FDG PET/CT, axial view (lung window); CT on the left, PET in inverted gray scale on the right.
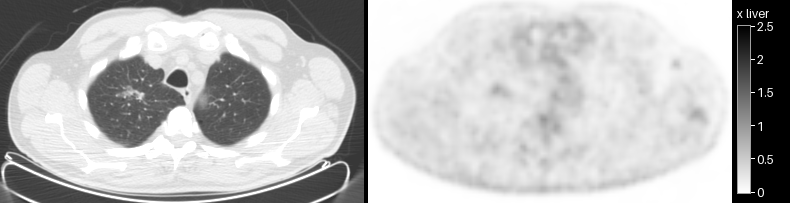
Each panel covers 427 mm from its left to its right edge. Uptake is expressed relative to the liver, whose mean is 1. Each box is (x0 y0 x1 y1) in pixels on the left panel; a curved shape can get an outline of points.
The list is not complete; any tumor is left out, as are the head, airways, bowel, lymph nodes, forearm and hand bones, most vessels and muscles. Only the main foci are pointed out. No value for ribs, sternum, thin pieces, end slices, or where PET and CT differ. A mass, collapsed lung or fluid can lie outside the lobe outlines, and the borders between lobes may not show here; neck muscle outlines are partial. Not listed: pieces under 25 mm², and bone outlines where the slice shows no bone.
The slice passes through the chest.
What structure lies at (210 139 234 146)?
Left lower lobe.
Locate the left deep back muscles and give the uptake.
At (182 153 210 174); mean uptake 0.3 times the liver's.
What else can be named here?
Right clavicle: (147 31 166 50); mean uptake 0.6 times the liver's
Right upper lobe: (87 54 184 147); mean uptake 0.3 times the liver's
Vertebrae (parts of three levels): (172 107 188 115) and (166 113 191 136) and (146 140 171 158) and (184 142 192 147) and outline 193,143 195,145 193,149 183,154 174,167 174,159 169,152 169,148 174,150 187,148 and (198 152 207 157); mean uptake 0.7 times the liver's
Sternum: (156 22 210 36)
Right scapula: outline 57,113 62,118 64,135 79,151 92,161 123,162 124,167 106,166 84,170 86,160 64,139 60,126 46,121 47,114
Left clavicle: (199 31 219 49); mean uptake 0.6 times the liver's
Left upper lobe: (193 52 271 142); mean uptake 0.2 times the liver's
Right deep back muscles: (145 153 172 174); mean uptake 0.3 times the liver's
Left ribs: (228 42 248 60) and (262 68 275 84) and (271 95 277 114) and (193 123 197 131) and (247 132 265 146) and (201 145 234 156)
Left scapula: outline 316,106 316,113 302,122 297,135 284,146 281,157 287,163 280,165 269,158 237,164 243,157 260,158 275,151 296,131 301,110
Right ribs: (120 46 136 58) and (90 60 105 76) and (79 91 85 109) and (85 122 98 137) and outline 160,133 161,137 158,143 145,153 112,155 108,151 141,147 151,143